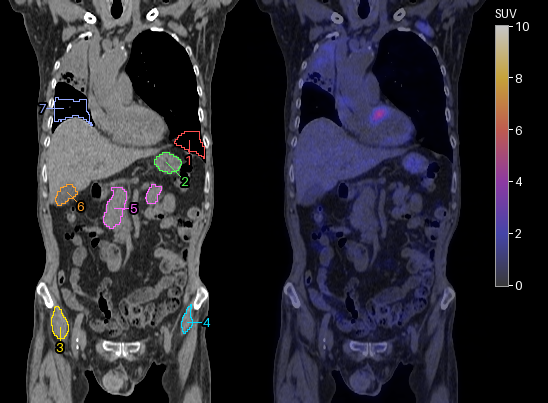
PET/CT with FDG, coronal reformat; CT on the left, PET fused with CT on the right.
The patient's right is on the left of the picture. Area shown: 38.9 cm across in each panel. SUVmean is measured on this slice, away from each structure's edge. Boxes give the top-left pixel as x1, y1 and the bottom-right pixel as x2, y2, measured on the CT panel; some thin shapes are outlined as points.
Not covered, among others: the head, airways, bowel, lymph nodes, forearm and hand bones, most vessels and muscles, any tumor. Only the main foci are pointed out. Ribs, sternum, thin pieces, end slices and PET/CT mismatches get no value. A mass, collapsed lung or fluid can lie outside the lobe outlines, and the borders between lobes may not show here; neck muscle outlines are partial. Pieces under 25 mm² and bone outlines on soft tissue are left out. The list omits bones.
The plane lies in the front part of the trunk.
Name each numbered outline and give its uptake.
1: left lower lobe, SUVmean 0.1, well below the liver
2: stomach, SUVmean 1.5, above the liver
3: right iliopsoas, SUVmean 0.6
4: left iliopsoas, SUVmean 0.6
5: pancreas, SUVmean 0.8, below the liver
6: gallbladder, SUVmean 1.0, similar to the liver
7: right middle lobe, SUVmean 0.1, well below the liver
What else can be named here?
Liver: x1=48 y1=118 x2=155 y2=203; SUVmean 1.1
Right lower lobe: x1=52 y1=120 x2=59 y2=130
Left upper lobe: x1=126 y1=32 x2=199 y2=138; SUVmean 0.2, well below the liver
Left thyroid lobe: x1=115 y1=0 x2=131 y2=25; SUVmean 0.8, below the liver
Right thyroid lobe: x1=101 y1=0 x2=114 y2=27; SUVmean 0.8, below the liver
Myocardium: outline 132,103 147,105 162,116 167,128 163,138 157,143 141,145 129,140 126,136 118,116 123,115 125,111 123,107 125,105 131,105; SUVmean 1.2, similar to the liver
Right atrium: x1=88 y1=97 x2=106 y2=130; SUVmean 1.1, similar to the liver
Left ventricle: x1=128 y1=111 x2=160 y2=140 and x1=119 y1=109 x2=124 y2=115; SUVmean 1.0, similar to the liver
Right ventricle: x1=106 y1=114 x2=130 y2=141; SUVmean 0.6, below the liver
Aorta: x1=92 y1=49 x2=126 y2=111; SUVmean 0.9, below the liver
Left external iliac or femoral artery: x1=162 y1=324 x2=171 y2=351
Right external iliac or femoral artery: x1=71 y1=313 x2=82 y2=353
Left external iliac or femoral vein: x1=159 y1=336 x2=161 y2=342
Right external iliac or femoral vein: x1=78 y1=330 x2=85 y2=350
Portal and splenic vein: x1=141 y1=182 x2=148 y2=188
Pulmonary artery: x1=115 y1=73 x2=131 y2=100; SUVmean 0.8, below the liver